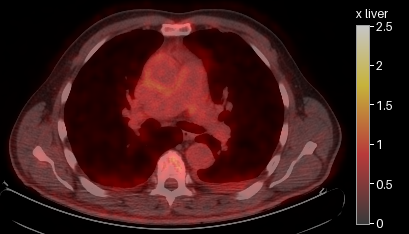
PET/CT with FDG, axial slice; fused image.
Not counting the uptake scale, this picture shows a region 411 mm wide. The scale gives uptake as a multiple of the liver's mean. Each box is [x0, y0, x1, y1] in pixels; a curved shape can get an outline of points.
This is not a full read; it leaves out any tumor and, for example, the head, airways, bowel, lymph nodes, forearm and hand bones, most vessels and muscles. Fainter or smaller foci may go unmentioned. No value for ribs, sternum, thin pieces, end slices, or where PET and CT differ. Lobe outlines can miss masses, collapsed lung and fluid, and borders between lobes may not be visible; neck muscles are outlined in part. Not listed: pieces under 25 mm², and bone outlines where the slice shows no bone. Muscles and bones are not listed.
The slice passes through the chest.
[{"structure": "left lower lobe", "location": "[195, 134, 273, 181]", "uptake": "mean uptake 0.3 times the liver's"}, {"structure": "right lower lobe", "location": "[74, 127, 180, 184]", "uptake": "mean uptake 0.3 times the liver's"}, {"structure": "left upper lobe", "location": "[184, 29, 283, 150]", "uptake": "mean uptake 0.3 times the liver's"}, {"structure": "right upper lobe", "location": "[65, 31, 162, 150]", "uptake": "mean uptake 0.2 times the liver's"}, {"structure": "aorta", "location": "[144, 58, 175, 87] and [187, 142, 214, 168]", "uptake": "mean uptake 0.7 times the liver's"}, {"structure": "pulmonary artery", "location": "outline 189,61 194,61 201,67 202,97 215,119 228,128 229,134 225,140 220,140 197,122 187,108 165,116 147,112 175,87 182,67", "uptake": "mean uptake 0.8 times the liver's"}]